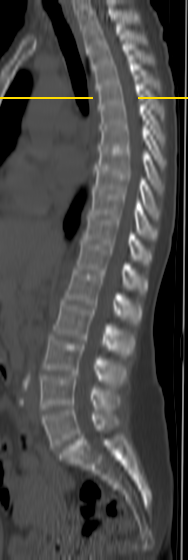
Sagittal CT along the spine; the yellow line, broken over the vertebra, marks the level of the next picture.
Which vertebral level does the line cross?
The line crosses the T5 vertebral body.
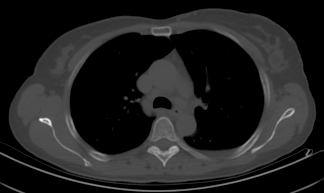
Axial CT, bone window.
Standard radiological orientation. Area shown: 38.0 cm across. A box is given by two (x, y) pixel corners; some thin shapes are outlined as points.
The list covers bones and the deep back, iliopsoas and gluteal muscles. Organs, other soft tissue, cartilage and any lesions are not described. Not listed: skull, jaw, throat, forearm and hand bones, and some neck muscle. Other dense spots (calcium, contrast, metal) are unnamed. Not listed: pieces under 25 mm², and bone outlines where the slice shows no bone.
Labeled structures:
T5 vertebra: (151, 117)-(175, 141) and (147, 146)-(178, 164)
Part of T6: (169, 146)-(176, 150)
Left 3rd rib: (222, 32)-(240, 44)
Left 4th rib: (260, 71)-(269, 103)
Left 5th rib: outline (257, 130) (260, 131) (254, 142) (243, 153) (231, 157)
Left 6th rib: (177, 140)-(190, 150)
Right 3rd rib: (69, 56)-(85, 85)
Right 4th rib: (66, 115)-(77, 139)
Right 5th rib: (91, 151)-(108, 161)
Sternum: (151, 26)-(171, 35)
Left scapula: (252, 108)-(294, 152)
Right scapula: outline (42, 117) (46, 117) (51, 121) (54, 133) (63, 145) (79, 154) (90, 164) (86, 165) (81, 157) (62, 146) (55, 138) (52, 129) (39, 120) (39, 118)
Left deep back muscles: (168, 155)-(197, 171)
Right deep back muscles: (132, 155)-(160, 171)